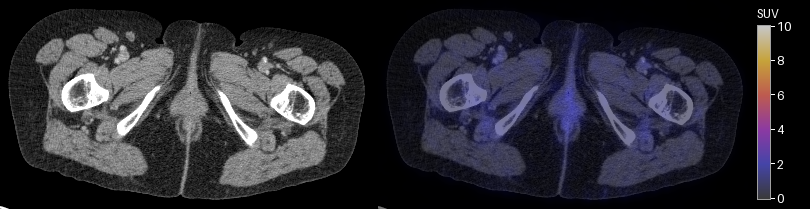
FDG PET/CT, transverse slice; left: CT; right: fused PET/CT.
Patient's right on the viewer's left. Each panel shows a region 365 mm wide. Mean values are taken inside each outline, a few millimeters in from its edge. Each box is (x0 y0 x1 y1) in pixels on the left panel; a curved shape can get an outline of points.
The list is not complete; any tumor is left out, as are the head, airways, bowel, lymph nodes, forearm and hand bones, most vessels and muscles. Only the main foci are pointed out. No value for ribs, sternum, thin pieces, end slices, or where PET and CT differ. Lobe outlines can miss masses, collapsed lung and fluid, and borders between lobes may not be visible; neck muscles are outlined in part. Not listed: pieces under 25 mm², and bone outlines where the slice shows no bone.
Pelvis.
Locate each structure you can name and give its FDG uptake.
Outlined structures:
Left gluteus maximus: (223 132 322 185); mean SUV 0.5
Right gluteus maximus: (46 120 144 173); mean SUV 0.5
Left iliopsoas muscle: (273 74 289 88)
Right iliopsoas muscle: (96 68 105 78)
Left ischiopubic ramus and ischium: outline 217,89 227,97 236,116 258,135 253,145 243,141 223,107
Right ischiopubic ramus and ischium: outline 157,85 158,90 133,127 120,136 116,130 117,123 135,111 142,104 146,94
Left femur: (271 84 314 124); mean SUV 0.6
Right femur: (61 73 108 111); mean SUV 0.8